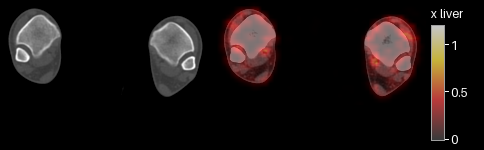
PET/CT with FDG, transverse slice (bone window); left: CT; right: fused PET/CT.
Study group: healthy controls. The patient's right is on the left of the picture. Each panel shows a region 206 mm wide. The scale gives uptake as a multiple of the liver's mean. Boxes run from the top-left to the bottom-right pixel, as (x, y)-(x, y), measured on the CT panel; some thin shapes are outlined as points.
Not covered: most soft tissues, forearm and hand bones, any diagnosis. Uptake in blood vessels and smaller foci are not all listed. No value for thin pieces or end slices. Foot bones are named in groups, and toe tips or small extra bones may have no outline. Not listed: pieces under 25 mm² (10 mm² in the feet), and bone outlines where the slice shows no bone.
Lower legs.
[{"structure": "left fibula", "location": "(180, 55)-(195, 70)"}, {"structure": "right fibula", "location": "(15, 47)-(30, 62)"}, {"structure": "left tibia", "location": "(150, 22)-(194, 65)", "uptake": "about 0.1 x liver"}, {"structure": "right tibia", "location": "(15, 14)-(59, 57)", "uptake": "about 0.1 x liver"}]